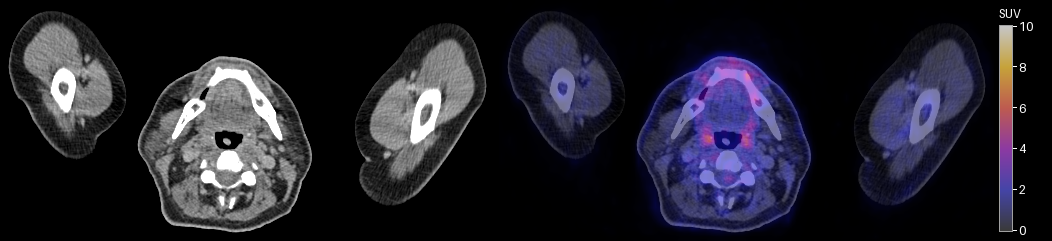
18F-FDG PET/CT, axial slice; CT on the left, PET fused with CT on the right.
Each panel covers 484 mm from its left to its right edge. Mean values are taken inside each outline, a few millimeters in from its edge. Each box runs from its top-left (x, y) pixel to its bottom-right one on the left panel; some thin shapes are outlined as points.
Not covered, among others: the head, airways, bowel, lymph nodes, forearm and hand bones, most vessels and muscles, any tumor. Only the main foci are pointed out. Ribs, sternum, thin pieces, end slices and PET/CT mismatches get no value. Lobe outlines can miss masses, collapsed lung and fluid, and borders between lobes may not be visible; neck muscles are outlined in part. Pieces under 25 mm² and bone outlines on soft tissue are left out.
Level of the upper cervical spine.
Structures:
- Left humerus: (411, 87) to (440, 142); SUVmean 1.3
- Right humerus: (51, 67) to (75, 110); SUVmean 1.2
- Cervical vertebrae (parts of two levels): (219, 150) to (238, 168) and (200, 161) to (206, 168) and (233, 162) to (241, 171) and (202, 170) to (213, 181) and (242, 172) to (255, 185) and (208, 179) to (218, 186) and (220, 196) to (223, 205) and (230, 198) to (233, 208)
Focal uptake at the level of the upper neck, right of the midline, in front of the spine, at (204, 131) to (213, 143): peak SUV 5.6 in this picture. Focal uptake at the level of the upper neck, left of the midline, in front of the spine, at (242, 132) to (250, 146): peak SUV 5.0 in this picture.